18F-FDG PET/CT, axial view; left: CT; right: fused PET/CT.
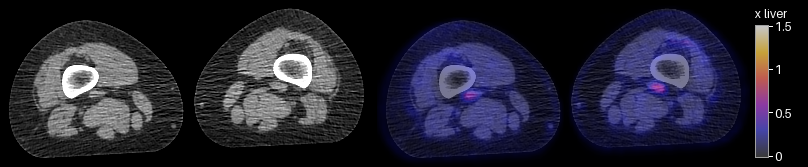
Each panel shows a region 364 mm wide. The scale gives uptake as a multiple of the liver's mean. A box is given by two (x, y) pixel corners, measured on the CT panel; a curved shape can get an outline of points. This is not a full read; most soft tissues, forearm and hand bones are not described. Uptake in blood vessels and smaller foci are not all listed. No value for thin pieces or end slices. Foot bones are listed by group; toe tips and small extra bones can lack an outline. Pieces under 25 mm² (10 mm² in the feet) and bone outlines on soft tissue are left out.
Thighs.
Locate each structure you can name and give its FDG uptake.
Left femur (273, 54)-(311, 87): mean uptake 0.1 times the liver's. Right femur, (62, 65)-(98, 98), mean uptake 0.1 times the liver's.